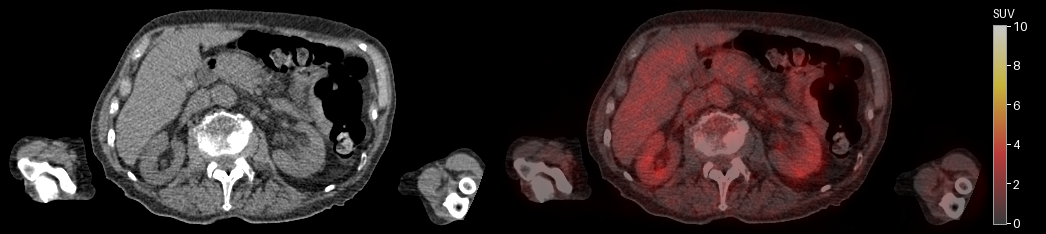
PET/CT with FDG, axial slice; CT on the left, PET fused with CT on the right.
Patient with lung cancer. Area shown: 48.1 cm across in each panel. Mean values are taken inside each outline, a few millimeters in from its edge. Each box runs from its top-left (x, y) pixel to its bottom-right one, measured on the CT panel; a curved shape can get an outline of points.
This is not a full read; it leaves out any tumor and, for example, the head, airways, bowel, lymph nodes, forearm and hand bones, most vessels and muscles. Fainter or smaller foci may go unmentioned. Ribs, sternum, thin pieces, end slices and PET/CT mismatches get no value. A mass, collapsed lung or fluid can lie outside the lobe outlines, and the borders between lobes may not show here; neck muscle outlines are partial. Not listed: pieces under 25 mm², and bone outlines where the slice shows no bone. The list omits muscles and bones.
Abdominal level.
Structures:
Left kidney: (273, 121) to (324, 176); SUVmean 2.3, above the liver
Right kidney: (139, 132) to (184, 184); SUVmean 2.6, above the liver
Liver: outline (185, 31) (237, 31) (240, 36) (209, 47) (198, 44) (200, 63) (192, 74) (181, 78) (186, 94) (180, 111) (150, 135) (134, 163) (127, 163) (119, 156) (116, 147) (119, 112) (133, 91) (136, 75) (148, 52) (168, 37); SUVmean 1.9
Pancreas: (221, 58) to (254, 87); SUVmean 1.8, similar to the liver
Stomach: (235, 55) to (258, 73)
Aorta: (212, 84) to (235, 105); SUVmean 2.0, similar to the liver
Inferior vena cava: (188, 89) to (209, 110); SUVmean 1.6, below the liver